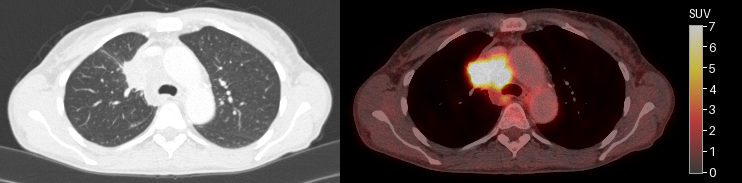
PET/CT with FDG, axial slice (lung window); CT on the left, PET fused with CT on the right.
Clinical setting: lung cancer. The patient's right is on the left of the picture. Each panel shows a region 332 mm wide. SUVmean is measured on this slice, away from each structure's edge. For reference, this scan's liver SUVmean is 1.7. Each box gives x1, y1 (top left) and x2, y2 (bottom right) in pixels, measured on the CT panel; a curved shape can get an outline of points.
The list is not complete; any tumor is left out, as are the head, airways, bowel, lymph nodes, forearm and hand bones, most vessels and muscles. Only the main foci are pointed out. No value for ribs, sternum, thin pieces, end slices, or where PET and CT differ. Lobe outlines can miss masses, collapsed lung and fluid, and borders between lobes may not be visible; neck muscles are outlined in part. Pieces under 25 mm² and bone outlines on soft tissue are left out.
Thoracic level.
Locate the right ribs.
At x1=95 y1=30 x2=121 y2=49 and x1=60 y1=71 x2=69 y2=84 and x1=57 y1=99 x2=63 y2=113 and x1=123 y1=127 x2=153 y2=147 and x1=69 y1=128 x2=83 y2=144.
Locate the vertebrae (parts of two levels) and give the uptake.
At x1=155 y1=104 x2=185 y2=129 and x1=153 y1=134 x2=163 y2=140 and x1=175 y1=134 x2=185 y2=140 and x1=153 y1=138 x2=185 y2=155; SUVmean about 1.9.
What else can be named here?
Left upper lobe: x1=180 y1=25 x2=280 y2=138; SUVmean about 0.3, well below the liver
Left lower lobe: x1=193 y1=124 x2=256 y2=147
Left deep back muscles: x1=175 y1=144 x2=206 y2=164; SUVmean about 0.6
Right deep back muscles: x1=135 y1=144 x2=166 y2=164; SUVmean about 0.5
Aorta: x1=163 y1=45 x2=212 y2=123; SUVmean about 1.2, below the liver
Left scapula: x1=256 y1=102 x2=309 y2=159
Right lower lobe: outline 153,114 148,126 142,132 117,146 101,146 81,135 116,133 139,124 144,119 151,118
Left ribs: x1=219 y1=24 x2=241 y2=37 and x1=275 y1=63 x2=283 y2=79 and x1=280 y1=99 x2=285 y2=112 and x1=257 y1=131 x2=271 y2=146 and x1=190 y1=133 x2=203 y2=142
Right scapula: outline 33,110 42,116 51,132 59,140 74,147 95,163 87,163 78,152 56,140 41,121 29,114
Sternum: x1=156 y1=18 x2=181 y2=31
Right upper lobe: x1=64 y1=31 x2=153 y2=133; SUVmean about 0.3, well below the liver
There is a focus of increased uptake in the chest, right of the midline, next to the right upper lobe and the aorta (peak over SUV 7, where the scale ends), at x1=121 y1=52 x2=168 y2=104.